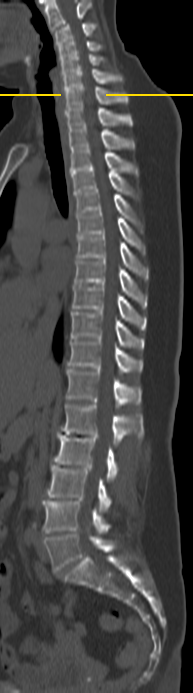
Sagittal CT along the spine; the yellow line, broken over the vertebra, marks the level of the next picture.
Level: C7.
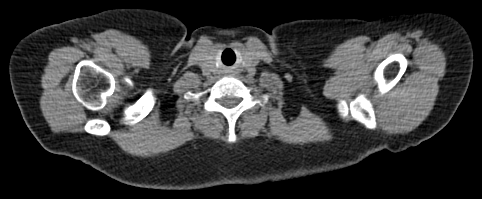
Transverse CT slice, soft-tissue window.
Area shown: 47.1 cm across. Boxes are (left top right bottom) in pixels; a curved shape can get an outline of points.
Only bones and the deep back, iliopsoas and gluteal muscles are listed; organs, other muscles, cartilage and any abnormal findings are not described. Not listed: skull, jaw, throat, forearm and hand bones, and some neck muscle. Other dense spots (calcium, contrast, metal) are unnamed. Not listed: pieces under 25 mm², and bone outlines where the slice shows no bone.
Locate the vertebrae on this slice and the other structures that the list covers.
[{"structure": "C7 vertebra", "location": "outline 223,78 234,78 246,88 252,87 253,90 248,92 252,97 266,95 262,105 256,102 235,118 232,141 226,115 204,105 209,99 209,90 197,99 184,96 187,92 199,93"}, {"structure": "left clavicle", "location": "(339 103 347 114)"}, {"structure": "right clavicle", "location": "(123 93 153 123)"}, {"structure": "left humerus", "location": "(375 53 407 92)"}, {"structure": "right humerus", "location": "(72 60 114 110)"}, {"structure": "left scapula", "location": "(350 95 374 127)"}, {"structure": "right scapula", "location": "(85 118 108 134)"}, {"structure": "left deep back muscles (part)", "location": "(238 111 263 136)"}, {"structure": "right deep back muscles (part)", "location": "(193 112 223 134)"}]